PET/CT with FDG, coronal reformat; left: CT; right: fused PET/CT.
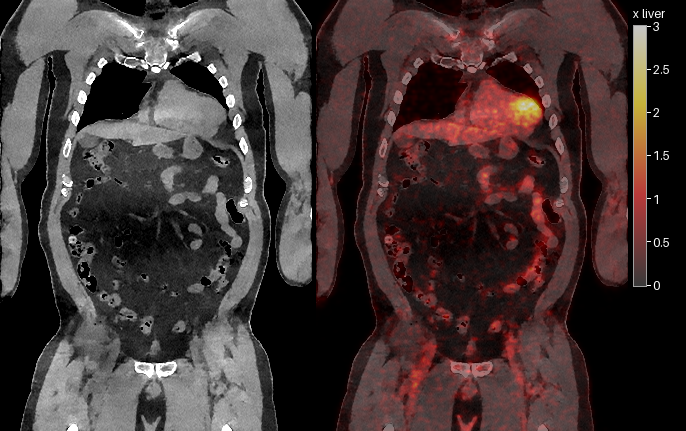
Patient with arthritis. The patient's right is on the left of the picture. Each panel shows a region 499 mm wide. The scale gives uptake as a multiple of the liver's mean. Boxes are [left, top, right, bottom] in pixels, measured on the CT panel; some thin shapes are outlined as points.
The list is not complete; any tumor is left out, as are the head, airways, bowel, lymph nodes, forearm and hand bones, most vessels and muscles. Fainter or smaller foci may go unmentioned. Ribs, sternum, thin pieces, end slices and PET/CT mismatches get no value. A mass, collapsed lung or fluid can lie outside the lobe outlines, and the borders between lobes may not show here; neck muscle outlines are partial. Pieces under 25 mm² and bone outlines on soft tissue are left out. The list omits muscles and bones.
The plane lies in the front part of the trunk.
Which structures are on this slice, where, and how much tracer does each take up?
[{"structure": "bladder", "location": "[151, 350, 154, 353]"}, {"structure": "gallbladder", "location": "[79, 132, 97, 146]", "uptake": "about 0.3 x liver"}, {"structure": "liver", "location": "[77, 121, 181, 144]", "uptake": "mean uptake on this slice 0.8 times the whole liver's mean"}, {"structure": "middle lobe of the right lung", "location": "[77, 80, 145, 128]", "uptake": "about 0.1 x liver"}, {"structure": "upper lobe of the left lung", "location": "outline 185,61 193,61 207,67 221,85 221,94 228,108 213,94 186,83 179,75 171,71 172,67", "uptake": "about 0.2 x liver"}, {"structure": "upper lobe of the right lung", "location": "[94, 62, 150, 89]", "uptake": "about 0.2 x liver"}, {"structure": "stomach with its contents", "location": "[182, 136, 202, 158] and [152, 142, 173, 158]", "uptake": "about 0.5 x liver"}, {"structure": "heart muscle", "location": "[194, 97, 223, 124]", "uptake": "about 1.7 x liver"}, {"structure": "left ventricle", "location": "[206, 109, 212, 113]"}, {"structure": "right ventricle", "location": "[151, 82, 199, 130]", "uptake": "about 0.9 x liver"}, {"structure": "left external iliac or femoral artery", "location": "[193, 335, 201, 348]"}, {"structure": "right external iliac or femoral artery", "location": "[105, 340, 116, 351]"}, {"structure": "left external iliac or femoral vein", "location": "[190, 341, 201, 370]", "uptake": "about 0.9 x liver"}, {"structure": "right femoral vein", "location": "[106, 349, 117, 370]", "uptake": "about 0.8 x liver"}]